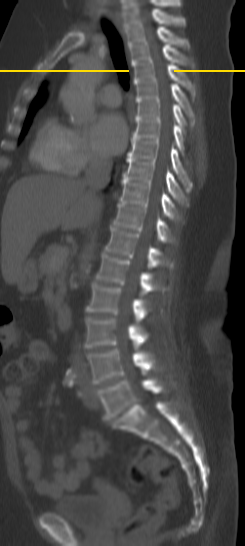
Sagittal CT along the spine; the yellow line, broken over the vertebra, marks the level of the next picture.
The line runs through the body of T4.
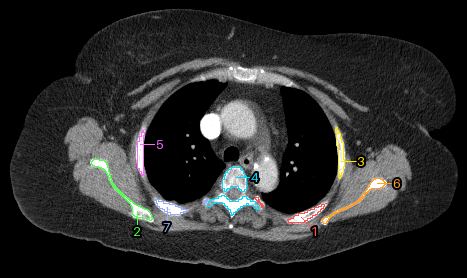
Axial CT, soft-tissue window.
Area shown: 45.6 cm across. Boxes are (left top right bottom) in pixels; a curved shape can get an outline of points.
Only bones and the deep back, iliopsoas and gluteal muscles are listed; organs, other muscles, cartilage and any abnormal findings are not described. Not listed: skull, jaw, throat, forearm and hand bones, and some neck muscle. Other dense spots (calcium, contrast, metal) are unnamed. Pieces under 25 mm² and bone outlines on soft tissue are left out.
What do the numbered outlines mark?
1: left 4th rib
2: right scapula
3: left 3rd rib
4: T4 vertebra
5: right 3rd rib
6: left scapula
7: right 4th rib
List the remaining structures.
Sternum: (234 67 259 81)
Left deep back muscles: (236 209 266 228)
Right deep back muscles: (199 206 227 225)